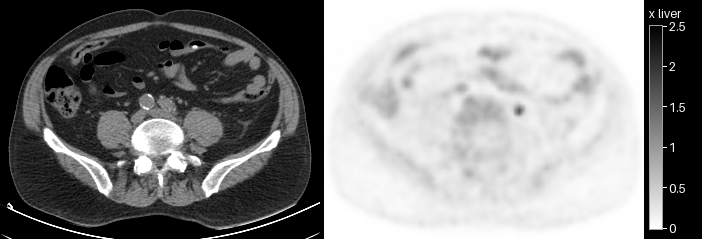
FDG PET/CT, transverse slice; left: CT; right: PET, darker meaning more uptake.
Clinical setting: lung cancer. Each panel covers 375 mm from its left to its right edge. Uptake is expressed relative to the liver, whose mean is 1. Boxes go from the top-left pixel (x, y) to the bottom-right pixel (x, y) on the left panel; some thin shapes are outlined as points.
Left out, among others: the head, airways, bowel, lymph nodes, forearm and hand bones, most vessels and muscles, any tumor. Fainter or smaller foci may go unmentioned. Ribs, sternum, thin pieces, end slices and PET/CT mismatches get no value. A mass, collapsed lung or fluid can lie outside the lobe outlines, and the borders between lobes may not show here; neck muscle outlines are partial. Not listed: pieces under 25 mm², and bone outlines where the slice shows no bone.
Lower abdomen, at the iliac crests.
Left common iliac artery: (158, 96) to (175, 112). Right common iliac artery at (139, 94) to (153, 109). The left iliac vein is at (149, 107) to (174, 119). Right common iliac vein: (131, 109) to (144, 123). The left deep back muscles are at (166, 178) to (200, 204), mean uptake 0.3 times the liver's. Right deep back muscles (113, 173) to (156, 205): mean uptake 0.3 times the liver's. Left gluteus medius (223, 152) to (272, 187): mean uptake 0.2 times the liver's. The right gluteus medius is at (54, 154) to (93, 187), mean uptake 0.3 times the liver's. Left psoas, (183, 111) to (220, 147), mean uptake 0.2 times the liver's. Right psoas (98, 112) to (129, 148): mean uptake 0.3 times the liver's. Left ilium, outline (276, 131) (279, 132) (279, 138) (274, 147) (232, 168) (222, 178) (217, 190) (206, 196) (202, 184) (217, 165) (249, 154), mean uptake 0.4 times the liver's. Right ilium outline (44, 129) (48, 129) (66, 148) (95, 162) (105, 171) (111, 184) (107, 195) (99, 190) (84, 166) (49, 145) (44, 138): mean uptake 0.5 times the liver's. The vertebrae (parts of two levels) are at (133, 119) to (181, 150) and (164, 150) to (200, 171) and (134, 157) to (150, 173) and (118, 161) to (123, 165) and (171, 163) to (177, 167) and (141, 166) to (149, 171) and (159, 176) to (161, 184), mean uptake 0.5 times the liver's.